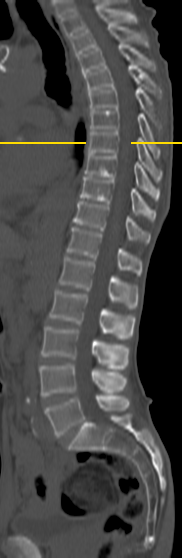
Sagittal CT along the spine; the yellow line, broken over the vertebra, marks the level of the next picture.
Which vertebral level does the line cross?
The line crosses the T8 vertebral body.
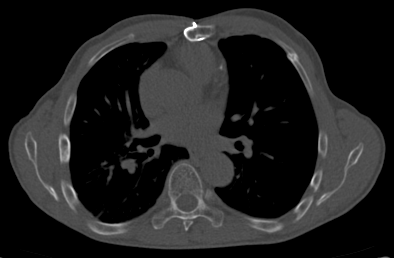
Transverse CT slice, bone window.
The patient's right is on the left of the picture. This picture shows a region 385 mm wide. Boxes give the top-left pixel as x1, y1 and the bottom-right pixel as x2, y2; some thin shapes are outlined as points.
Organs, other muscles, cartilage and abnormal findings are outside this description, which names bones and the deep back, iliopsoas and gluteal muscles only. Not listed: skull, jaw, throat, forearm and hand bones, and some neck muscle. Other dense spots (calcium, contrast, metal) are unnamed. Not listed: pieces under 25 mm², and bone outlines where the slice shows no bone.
On this slice:
Part of T7: x1=184 y1=220 x2=192 y2=230
T8: x1=152 y1=163 x2=223 y2=228
Left rib 4: x1=282 y1=43 x2=312 y2=94
Left rib 5: x1=318 y1=134 x2=326 y2=157
Left rib 6: x1=310 y1=171 x2=322 y2=191
Left rib 7: x1=293 y1=198 x2=311 y2=219
Left rib 8: x1=246 y1=218 x2=281 y2=231 and x1=206 y1=191 x2=220 y2=205
Right rib 4: x1=89 y1=39 x2=125 y2=65
Right rib 5: x1=64 y1=95 x2=75 y2=125
Right rib 6: x1=59 y1=135 x2=69 y2=162
Right rib 7: x1=61 y1=182 x2=78 y2=211
Right rib 8: x1=90 y1=223 x2=126 y2=234
Sternum: x1=184 y1=23 x2=212 y2=41
Left scapula: outline 359,144 362,144 362,151 356,162 347,170 342,184 326,199 316,204 324,193 339,185 344,175 348,155
Right scapula: outline 28,133 36,142 39,175 53,188 57,199 40,181 27,154 25,138
Left paraspinal muscles: x1=192 y1=220 x2=242 y2=240
Right paraspinal muscles: x1=141 y1=221 x2=182 y2=240